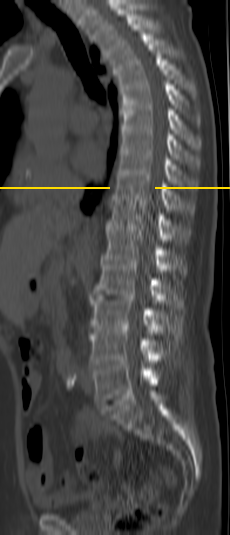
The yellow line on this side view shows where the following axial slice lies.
Level: T11.
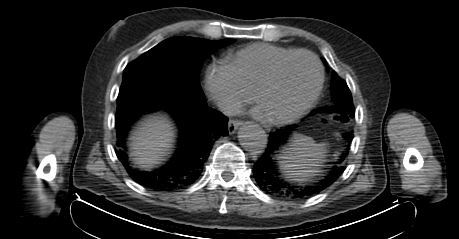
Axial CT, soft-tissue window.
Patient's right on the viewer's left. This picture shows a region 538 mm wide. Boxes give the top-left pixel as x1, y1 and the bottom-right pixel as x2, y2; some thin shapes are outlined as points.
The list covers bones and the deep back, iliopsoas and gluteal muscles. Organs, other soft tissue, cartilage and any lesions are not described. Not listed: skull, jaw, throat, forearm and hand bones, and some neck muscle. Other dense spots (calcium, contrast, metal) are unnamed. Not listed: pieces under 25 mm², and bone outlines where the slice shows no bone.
[{"structure": "part of T10", "location": "x1=220 y1=199 x2=225 y2=212"}, {"structure": "T11 vertebra", "location": "x1=207 y1=143 x2=248 y2=193"}, {"structure": "left 5th rib", "location": "x1=324 y1=52 x2=336 y2=70"}, {"structure": "left 6th rib", "location": "x1=347 y1=76 x2=354 y2=91"}, {"structure": "left 7th rib", "location": "x1=356 y1=106 x2=362 y2=123"}, {"structure": "left 8th rib", "location": "x1=352 y1=137 x2=359 y2=152"}, {"structure": "left 9th rib", "location": "x1=343 y1=165 x2=353 y2=178"}, {"structure": "left 10th rib", "location": "x1=304 y1=194 x2=326 y2=206"}, {"structure": "left 11th rib", "location": "outline 248,169 250,181 260,192 270,199 268,202 256,196 245,184 243,176"}, {"structure": "right 5th rib", "location": "x1=139 y1=41 x2=154 y2=52"}, {"structure": "right 6th rib", "location": "x1=117 y1=57 x2=126 y2=72"}, {"structure": "right 7th rib", "location": "x1=110 y1=85 x2=117 y2=100"}, {"structure": "right 8th rib", "location": "x1=108 y1=113 x2=113 y2=128"}, {"structure": "right 9th rib", "location": "x1=108 y1=145 x2=115 y2=160"}, {"structure": "right 10th rib", "location": "x1=125 y1=180 x2=146 y2=194"}, {"structure": "right 11th rib", "location": "x1=188 y1=167 x2=211 y2=191"}, {"structure": "sternum", "location": "x1=221 y1=24 x2=264 y2=37"}, {"structure": "left humerus", "location": "x1=404 y1=148 x2=423 y2=170"}, {"structure": "right humerus", "location": "x1=36 y1=155 x2=56 y2=180"}, {"structure": "left deep back muscles", "location": "x1=228 y1=192 x2=270 y2=215"}, {"structure": "right deep back muscles", "location": "x1=181 y1=190 x2=220 y2=209"}]